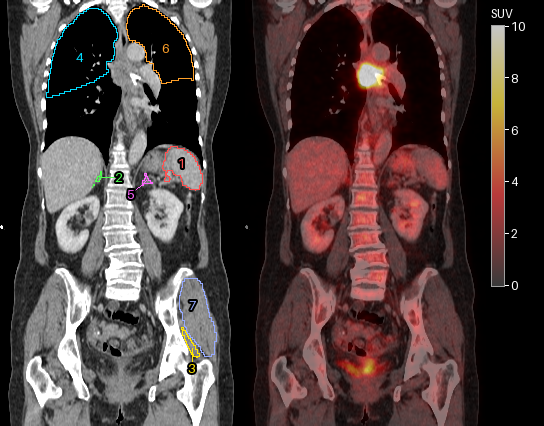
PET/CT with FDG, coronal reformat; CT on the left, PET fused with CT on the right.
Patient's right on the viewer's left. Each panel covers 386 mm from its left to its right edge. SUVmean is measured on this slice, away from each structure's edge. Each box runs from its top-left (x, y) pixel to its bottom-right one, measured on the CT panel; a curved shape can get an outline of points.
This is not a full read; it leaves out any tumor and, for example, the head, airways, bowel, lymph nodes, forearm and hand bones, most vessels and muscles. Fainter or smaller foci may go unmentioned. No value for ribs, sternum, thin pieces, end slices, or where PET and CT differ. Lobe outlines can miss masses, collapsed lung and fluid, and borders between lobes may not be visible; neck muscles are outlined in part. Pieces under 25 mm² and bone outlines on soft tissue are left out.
The plane lies in the middle of the trunk.
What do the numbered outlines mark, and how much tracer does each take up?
1: spleen, SUVmean 2.0
2: right adrenal gland
3: left gluteus minimus, SUVmean 1.0
4: right upper lobe, SUVmean 0.4
5: left adrenal gland
6: left upper lobe, SUVmean 0.4
7: left gluteus medius, SUVmean 0.8
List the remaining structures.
Left kidney: (145, 188) to (183, 241); SUVmean 2.5
Right kidney: (55, 195) to (98, 250); SUVmean 2.3
Liver: (41, 137) to (101, 211); SUVmean 2.2
Left lower lobe: (148, 79) to (202, 160); SUVmean 0.4
Right lower lobe: (45, 75) to (120, 155); SUVmean 0.5
Stomach: (144, 150) to (164, 170); SUVmean 2.9
Aorta: (128, 129) to (146, 162) and (126, 45) to (144, 61); SUVmean 1.7
Pulmonary artery: (140, 66) to (160, 93); SUVmean 1.8
Right gluteus maximus: (26, 332) to (30, 344)
Right gluteus medius: (27, 274) to (63, 357); SUVmean 0.8
Left psoas: (135, 210) to (159, 275); SUVmean 0.8
Left iliacus: (163, 281) to (169, 294)
Right psoas: (82, 212) to (102, 271); SUVmean 0.8
Left ilium and acetabulum: outline (181, 266) (191, 270) (191, 273) (181, 281) (174, 298) (176, 322) (187, 352) (186, 354) (182, 352) (179, 356) (173, 357) (174, 371) (158, 380) (165, 343) (167, 342) (167, 332) (156, 312) (157, 304) (160, 300) (170, 296) (173, 288) (173, 278); SUVmean 1.9
Left inferior pubic (ischiopubic) ramus and ischium: (148, 385) to (155, 401)
Right ilium, acetabulum and ischium: (56, 268) to (89, 399); SUVmean 1.6
Sacrum: (104, 287) to (137, 299) and (85, 289) to (91, 305); SUVmean 2.5
Left clavicle: (160, 0) to (164, 1)
Right clavicle: (73, 0) to (78, 3)
Left femur: (168, 351) to (213, 425); SUVmean 1.1
Right femur: (26, 357) to (61, 406); SUVmean 0.9
Left humerus: (189, 0) to (211, 8); SUVmean 1.0
Right humerus: (30, 0) to (51, 7); SUVmean 0.3
Right scapula: (37, 6) to (48, 12) and (64, 0) to (67, 3)
Vertebrae (parts of 10 levels): (107, 0) to (126, 10) and (111, 9) to (122, 22) and (113, 137) to (123, 147) and (111, 152) to (127, 166) and (107, 171) to (131, 187) and (104, 190) to (132, 207) and (102, 210) to (134, 228) and (104, 231) to (138, 250) and (107, 250) to (142, 269) and (106, 270) to (140, 286); SUVmean 2.9
Right ribs: (79, 0) to (96, 10) and (59, 24) to (64, 31) and (51, 41) to (54, 48) and (46, 58) to (50, 65) and (43, 71) to (47, 76) and (41, 83) to (45, 89) and (41, 99) to (44, 110) and (43, 120) to (45, 128) and (41, 143) to (44, 149) and (38, 167) to (40, 177) and (41, 203) to (44, 207)
Left ribs: (142, 0) to (156, 7) and (170, 17) to (178, 23) and (185, 34) to (189, 40) and (191, 47) to (195, 53) and (194, 60) to (197, 67) and (195, 73) to (197, 80) and (196, 88) to (199, 97) and (196, 111) to (199, 121) and (198, 137) to (202, 145) and (203, 160) to (205, 168) and (201, 193) to (203, 202)
Increased uptake in or close to the left kidney lies at (165, 203) to (172, 205); peak SUV 4.5 in this picture. On PET there is increased uptake at (71, 236) to (73, 241), in or next to the right kidney (peak SUV 4.1 in this picture).
An area of increased uptake lies in the chest, near the midline, next to the right lower lobe, covering (109, 56) to (143, 93); peak above SUV 10, the top of the scale. Focal uptake in the chest, near the midline, next to the right upper lobe, at (116, 43) to (119, 50): peak SUV 3.3 in this picture.
There is also increased uptake at (99, 358) to (130, 376) (peak SUV 7.4 in this picture).